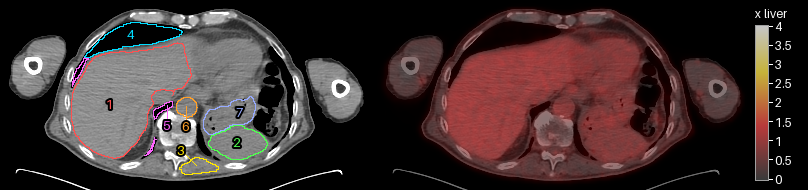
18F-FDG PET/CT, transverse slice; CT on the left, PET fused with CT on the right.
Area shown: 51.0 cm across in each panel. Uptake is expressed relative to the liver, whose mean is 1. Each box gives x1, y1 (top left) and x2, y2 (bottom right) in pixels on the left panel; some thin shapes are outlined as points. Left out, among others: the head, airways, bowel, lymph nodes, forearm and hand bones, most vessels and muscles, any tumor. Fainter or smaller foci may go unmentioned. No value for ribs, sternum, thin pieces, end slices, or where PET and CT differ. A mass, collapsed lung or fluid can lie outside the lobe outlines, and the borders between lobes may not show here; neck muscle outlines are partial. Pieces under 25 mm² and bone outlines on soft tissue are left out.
Lower chest and upper abdomen.
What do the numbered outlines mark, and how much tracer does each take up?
1: liver, here 1.0 times the whole liver's mean
2: spleen, mean uptake 0.8 times the liver's
3: left deep back muscles, mean uptake 0.3 times the liver's
4: right middle lobe, mean uptake 0.1 times the liver's
5: right lower lobe
6: aorta, mean uptake 0.8 times the liver's
7: stomach, mean uptake 0.8 times the liver's
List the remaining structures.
Left lower lobe: outline 272,57 284,69 292,83 292,107 288,118 287,90 281,77 281,69 272,61 and outline 197,124 199,126 199,130 201,131 206,149 216,158 206,154 200,149 196,136 and x1=282 y1=124 x2=288 y2=138
Left upper lobe: x1=268 y1=47 x2=286 y2=71 and x1=275 y1=64 x2=280 y2=72
Myocardium: x1=230 y1=44 x2=262 y2=86; mean uptake 0.8 times the liver's
Left ventricle: x1=250 y1=53 x2=255 y2=60
Right ventricle: x1=204 y1=39 x2=248 y2=70; mean uptake 0.8 times the liver's
Inferior vena cava: x1=152 y1=90 x2=172 y2=102; mean uptake 0.8 times the liver's
Right deep back muscles: x1=142 y1=157 x2=171 y2=173; mean uptake 0.4 times the liver's
Left humerus: x1=332 y1=79 x2=349 y2=97; mean uptake 0.2 times the liver's
Right humerus: x1=24 y1=56 x2=42 y2=74; mean uptake 0.2 times the liver's
Sternum: x1=179 y1=17 x2=192 y2=27
Vertebra: x1=160 y1=117 x2=194 y2=145 and x1=165 y1=152 x2=186 y2=168; mean uptake 0.4 times the liver's
Right ribs: x1=86 y1=32 x2=104 y2=49 and x1=68 y1=67 x2=73 y2=81 and x1=65 y1=96 x2=69 y2=108 and x1=63 y1=117 x2=70 y2=131 and x1=80 y1=145 x2=93 y2=157 and x1=120 y1=162 x2=139 y2=168
Left ribs: x1=267 y1=38 x2=284 y2=58 and x1=293 y1=76 x2=299 y2=89 and x1=293 y1=101 x2=297 y2=114 and x1=289 y1=122 x2=296 y2=137 and x1=266 y1=146 x2=278 y2=158 and x1=226 y1=163 x2=245 y2=167